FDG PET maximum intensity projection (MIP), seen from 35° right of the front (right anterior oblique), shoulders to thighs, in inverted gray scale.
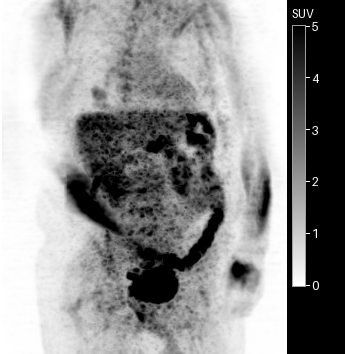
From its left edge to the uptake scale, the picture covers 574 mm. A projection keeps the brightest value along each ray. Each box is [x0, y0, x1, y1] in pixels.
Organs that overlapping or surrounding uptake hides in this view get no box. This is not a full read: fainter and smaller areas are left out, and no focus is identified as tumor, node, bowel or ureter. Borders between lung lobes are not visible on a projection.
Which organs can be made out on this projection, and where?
Left kidney, [159, 142, 198, 201], peak above SUV 5, the top of the scale. The right kidney is at [91, 157, 138, 215], peak above SUV 5, the top of the scale. Urinary bladder [128, 254, 186, 309]: peak above SUV 5, the top of the scale.
An area of increased uptake lies in the lower chest or upper abdomen, left of the midline, covering [184, 113, 215, 147]; peak above SUV 5, the top of the scale. There is a focus of increased uptake over the liver (peak above SUV 5, the top of the scale), at [143, 135, 170, 149]. Increased uptake in or next to an elbow, forearm or hand covers [66, 173, 124, 236] (peak above SUV 5, the top of the scale). Focal uptake in or next to an elbow, forearm or hand, at [230, 260, 249, 282]: peak above SUV 5, the top of the scale. Increased uptake in or next to an elbow, forearm or hand covers [258, 179, 271, 221] (peak above SUV 5, the top of the scale). Increased uptake over the liver covers [77, 115, 123, 142] (peak above SUV 5, the top of the scale).
Further areas of uptake project over the abdomen or pelvis at [176, 203, 224, 270], [138, 246, 160, 264], [111, 187, 147, 196], [200, 166, 214, 182], [135, 304, 146, 323] and [158, 251, 170, 264]; brightest of these: peak above SUV 5, the top of the scale.